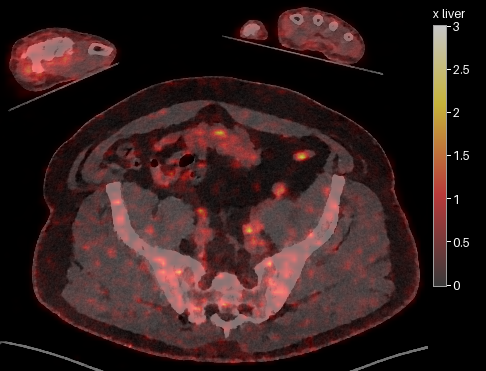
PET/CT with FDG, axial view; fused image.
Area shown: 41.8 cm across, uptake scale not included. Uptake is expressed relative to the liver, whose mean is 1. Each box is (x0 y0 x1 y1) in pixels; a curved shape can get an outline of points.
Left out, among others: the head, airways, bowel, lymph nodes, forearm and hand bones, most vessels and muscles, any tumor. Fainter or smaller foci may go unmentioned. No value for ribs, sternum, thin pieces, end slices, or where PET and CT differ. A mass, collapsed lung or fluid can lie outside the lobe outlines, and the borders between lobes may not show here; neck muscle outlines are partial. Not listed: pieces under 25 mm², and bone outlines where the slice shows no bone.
Pelvis.
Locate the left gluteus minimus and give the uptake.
Outline 346,184 356,189 350,226 335,248 317,257 317,249 336,228 340,198; mean uptake 0.3 times the liver's.
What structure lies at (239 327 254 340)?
Left deep back muscles.
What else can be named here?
Right deep back muscles: (197 321 221 339); mean uptake 0.3 times the liver's
Right ilium: outline 112,182 119,182 120,199 131,227 147,242 174,254 172,270 183,286 183,310 180,313 170,305 149,261 129,247 115,230 111,202 106,193 107,183; mean uptake 0.6 times the liver's
Right gluteus medius: (72 207 159 299); mean uptake 0.2 times the liver's
Right gluteus maximus: outline 72,267 84,272 103,290 122,293 137,303 178,318 187,332 188,342 168,342 78,308 66,296 66,283; mean uptake 0.2 times the liver's
Left gluteus medius: outline 362,190 370,193 378,203 384,249 355,276 302,292 303,284 326,256 351,234; mean uptake 0.2 times the liver's
Sacrum: (173 255 278 336); mean uptake 0.6 times the liver's
Left ilium: outline 335,174 343,175 345,182 341,186 334,231 328,241 306,258 294,287 275,313 270,291 278,276 278,254 302,242 318,225 329,201; mean uptake 0.6 times the liver's
Right gluteus minimus: outline 100,195 107,200 117,235 141,256 142,262 106,240 95,202; mean uptake 0.2 times the liver's
Right iliac artery: (197 216 208 226)
Right iliac vein: (192 226 207 242)
Left iliopsoas: (257 170 333 245); mean uptake 0.2 times the liver's
Left gluteus maximus: (269 267 388 343); mean uptake 0.2 times the liver's
Right iliopsoas: (122 183 193 246); mean uptake 0.2 times the liver's
Left iliac artery: (272 183 284 194)
Left iliac vein: (249 215 261 235)